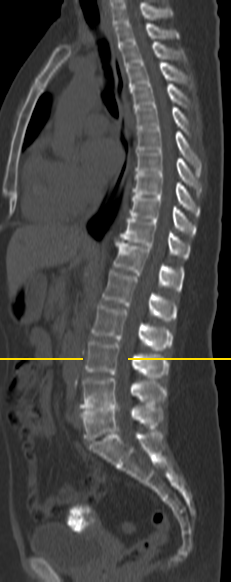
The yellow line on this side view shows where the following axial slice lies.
The slice is at L3.
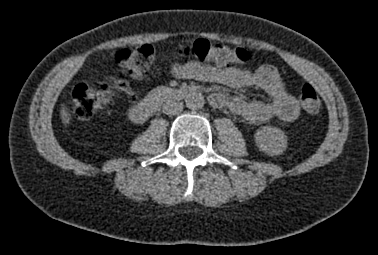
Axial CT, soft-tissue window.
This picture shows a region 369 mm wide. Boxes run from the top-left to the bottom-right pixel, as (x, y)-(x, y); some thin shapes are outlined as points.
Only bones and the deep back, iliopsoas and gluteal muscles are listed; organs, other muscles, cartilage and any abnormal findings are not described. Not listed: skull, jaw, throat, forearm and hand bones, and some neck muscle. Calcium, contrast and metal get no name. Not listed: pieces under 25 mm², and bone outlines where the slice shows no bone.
On this slice:
L3 vertebra: outline (182, 114) (204, 117) (209, 124) (210, 149) (235, 167) (223, 161) (196, 164) (192, 168) (190, 193) (185, 193) (187, 167) (180, 161) (174, 166) (166, 161) (142, 166) (142, 162) (168, 149) (171, 127) (176, 117)
Left deep back muscles: (196, 168)-(260, 204)
Right deep back muscles: (118, 167)-(186, 203)
Left psoas: (215, 119)-(246, 155)
Right psoas: (133, 119)-(166, 153)